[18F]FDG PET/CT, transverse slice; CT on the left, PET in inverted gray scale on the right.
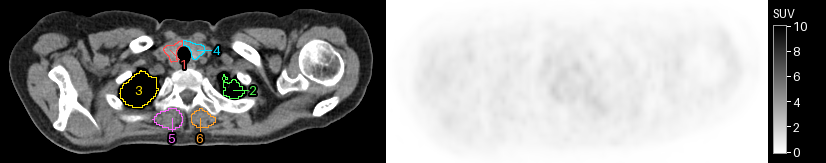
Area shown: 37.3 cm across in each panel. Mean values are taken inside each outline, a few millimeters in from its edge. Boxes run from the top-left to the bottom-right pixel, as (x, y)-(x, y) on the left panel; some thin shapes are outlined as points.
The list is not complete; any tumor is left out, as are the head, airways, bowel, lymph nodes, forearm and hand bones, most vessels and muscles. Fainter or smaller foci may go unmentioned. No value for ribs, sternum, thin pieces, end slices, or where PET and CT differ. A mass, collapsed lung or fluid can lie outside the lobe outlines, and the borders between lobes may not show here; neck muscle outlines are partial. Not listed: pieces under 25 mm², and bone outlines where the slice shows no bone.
Level of the thoracic inlet.
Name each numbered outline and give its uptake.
1: right thyroid lobe
2: left upper lobe
3: right upper lobe, SUVmean about 0.6
4: left thyroid lobe
5: right deep back muscles, SUVmean about 0.6
6: left deep back muscles, SUVmean about 0.8
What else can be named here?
Left clavicle: (232, 41)-(260, 66)
Right clavicle: (129, 36)-(152, 52); SUVmean about 0.4
Left humerus: (299, 40)-(343, 85); SUVmean about 0.3
Left scapula: (277, 70)-(310, 94) and (313, 97)-(337, 115); SUVmean about 0.6
Right scapula: (48, 65)-(87, 129); SUVmean about 1.0
Vertebrae (parts of two levels): (172, 69)-(202, 83) and (157, 85)-(183, 111) and (193, 87)-(219, 114)
Right ribs: (117, 71)-(131, 84) and (159, 81)-(169, 95) and (108, 96)-(122, 109) and (125, 116)-(141, 119)
Left ribs: (237, 73)-(250, 84) and outline (205, 80) (222, 98) (253, 100) (253, 104) (241, 112) (221, 109) (205, 92)